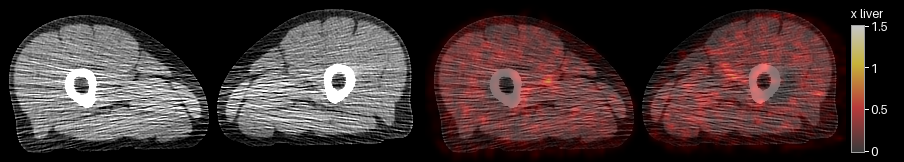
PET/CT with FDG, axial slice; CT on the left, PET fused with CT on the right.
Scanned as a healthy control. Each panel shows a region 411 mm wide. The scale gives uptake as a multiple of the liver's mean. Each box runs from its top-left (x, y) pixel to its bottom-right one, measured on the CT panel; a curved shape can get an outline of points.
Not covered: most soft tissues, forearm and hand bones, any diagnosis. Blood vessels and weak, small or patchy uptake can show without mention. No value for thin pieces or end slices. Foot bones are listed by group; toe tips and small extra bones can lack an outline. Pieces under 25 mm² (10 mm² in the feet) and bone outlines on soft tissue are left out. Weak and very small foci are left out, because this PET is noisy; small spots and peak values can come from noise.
Thighs.
Anatomy and uptake:
- Left femur: (323, 64) to (355, 103); mean uptake 0.2 times the liver's
- Right femur: (64, 68) to (96, 107); mean uptake 0.1 times the liver's